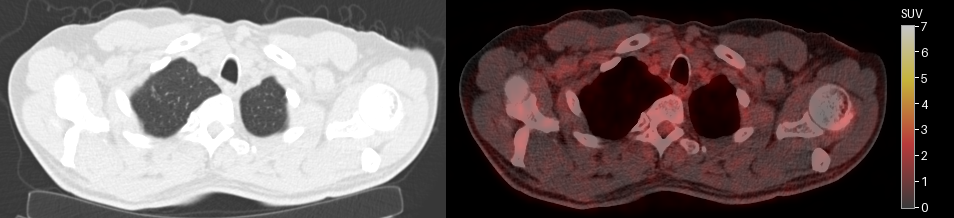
PET/CT with FDG, axial view (lung window); CT on the left, PET fused with CT on the right.
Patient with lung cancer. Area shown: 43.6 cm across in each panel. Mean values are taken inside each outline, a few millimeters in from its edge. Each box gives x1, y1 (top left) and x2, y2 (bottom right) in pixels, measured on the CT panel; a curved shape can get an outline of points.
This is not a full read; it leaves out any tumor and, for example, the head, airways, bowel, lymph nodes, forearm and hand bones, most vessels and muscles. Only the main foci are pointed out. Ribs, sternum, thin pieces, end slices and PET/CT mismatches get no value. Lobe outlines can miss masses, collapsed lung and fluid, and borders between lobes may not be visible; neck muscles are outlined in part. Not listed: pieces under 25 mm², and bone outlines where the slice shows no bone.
Level of the thoracic inlet.
[{"structure": "left upper lobe", "location": "x1=240 y1=77 x2=287 y2=136", "uptake": "SUVmean about 0.5"}, {"structure": "right upper lobe", "location": "x1=131 y1=57 x2=219 y2=138", "uptake": "SUVmean about 0.4"}, {"structure": "left thyroid lobe", "location": "x1=239 y1=54 x2=252 y2=72"}, {"structure": "right thyroid lobe", "location": "x1=212 y1=45 x2=230 y2=67"}, {"structure": "left deep back muscles", "location": "x1=214 y1=145 x2=248 y2=172", "uptake": "SUVmean about 0.9"}, {"structure": "right deep back muscles", "location": "x1=169 y1=143 x2=205 y2=173", "uptake": "SUVmean about 0.8"}, {"structure": "left clavicle", "location": "x1=264 y1=45 x2=295 y2=68", "uptake": "SUVmean about 1.3"}, {"structure": "right clavicle", "location": "x1=165 y1=34 x2=199 y2=53", "uptake": "SUVmean about 0.9"}, {"structure": "left humerus", "location": "x1=358 y1=84 x2=404 y2=130", "uptake": "SUVmean about 0.7"}, {"structure": "right humerus", "location": "x1=54 y1=75 x2=81 y2=99", "uptake": "SUVmean about 0.7"}, {"structure": "left scapula", "location": "x1=327 y1=110 x2=375 y2=139 and x1=361 y1=148 x2=380 y2=171", "uptake": "SUVmean about 0.8"}, {"structure": "right scapula", "location": "x1=56 y1=93 x2=109 y2=166", "uptake": "SUVmean about 1.1"}, {"structure": "vertebrae (parts of two levels)", "location": "x1=197 y1=95 x2=232 y2=123 and outline 203,121 206,121 206,134 212,139 216,139 226,128 232,131 211,153 200,141 181,140 196,131 and x1=230 y1=139 x2=248 y2=153", "uptake": "SUVmean about 1.4"}, {"structure": "right ribs", "location": "x1=151 y1=59 x2=170 y2=72 and x1=117 y1=93 x2=131 y2=115 and x1=181 y1=113 x2=197 y2=131 and x1=125 y1=133 x2=150 y2=147"}, {"structure": "left ribs", "location": "x1=286 y1=89 x2=298 y2=105 and x1=285 y1=128 x2=302 y2=141"}]